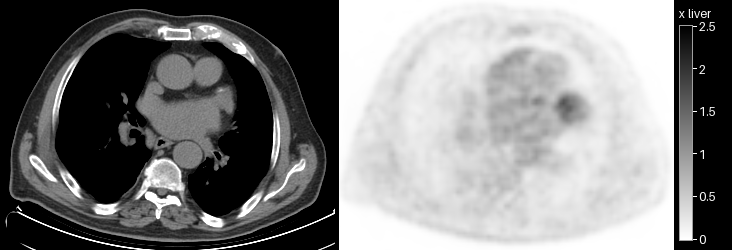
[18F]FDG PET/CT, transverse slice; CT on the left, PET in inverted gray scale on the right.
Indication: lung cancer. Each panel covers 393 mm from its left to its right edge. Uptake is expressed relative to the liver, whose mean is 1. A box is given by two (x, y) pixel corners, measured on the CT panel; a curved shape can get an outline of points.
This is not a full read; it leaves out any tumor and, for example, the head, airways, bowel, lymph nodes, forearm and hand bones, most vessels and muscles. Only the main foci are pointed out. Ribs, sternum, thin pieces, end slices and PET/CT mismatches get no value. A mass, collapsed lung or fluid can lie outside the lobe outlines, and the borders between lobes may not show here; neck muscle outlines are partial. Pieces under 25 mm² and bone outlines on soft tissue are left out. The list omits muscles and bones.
Chest.
The left lower lobe is at (188, 155)-(263, 214), mean uptake 0.2 times the liver's. Right lower lobe, (56, 119)-(145, 203), mean uptake 0.3 times the liver's. The right middle lobe is at (59, 58)-(143, 126), mean uptake 0.2 times the liver's. The left upper lobe is at (205, 42)-(272, 173), mean uptake 0.2 times the liver's. Right upper lobe (83, 35)-(168, 76): mean uptake 0.2 times the liver's. The left atrium is at (156, 104)-(216, 135), mean uptake 0.8 times the liver's. Aorta, (156, 55)-(193, 89) and (173, 141)-(201, 168), mean uptake 0.8 times the liver's. Pulmonary artery, (194, 59)-(219, 85), mean uptake 0.8 times the liver's.